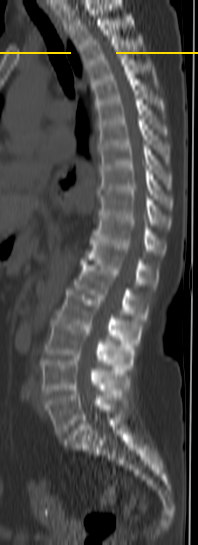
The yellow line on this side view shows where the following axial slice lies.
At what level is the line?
The line runs through the body of T3.
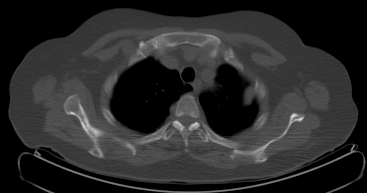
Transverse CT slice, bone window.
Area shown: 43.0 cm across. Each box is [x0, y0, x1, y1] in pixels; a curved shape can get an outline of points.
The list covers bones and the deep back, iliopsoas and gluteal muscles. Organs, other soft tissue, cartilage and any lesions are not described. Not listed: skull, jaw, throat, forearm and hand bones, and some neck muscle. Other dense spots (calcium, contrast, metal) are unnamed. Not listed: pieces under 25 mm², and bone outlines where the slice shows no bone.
[{"structure": "T3 vertebra", "location": "[175, 95, 198, 117] and [173, 125, 194, 145]"}, {"structure": "part of T4", "location": "[198, 129, 207, 141] and [164, 129, 173, 139] and [189, 122, 198, 128] and [173, 121, 181, 125]"}, {"structure": "left 1st rib", "location": "[225, 54, 242, 69]"}, {"structure": "left 2nd rib", "location": "[255, 81, 264, 97]"}, {"structure": "left 3rd rib", "location": "[255, 114, 266, 128]"}, {"structure": "left 4th rib", "location": "outline 201,122 217,136 235,144 226,146 213,141 206,133"}, {"structure": "right 1st rib", "location": "[129, 49, 145, 65]"}, {"structure": "right 2nd rib", "location": "[105, 75, 115, 93]"}, {"structure": "right 3rd rib", "location": "[103, 109, 114, 125]"}, {"structure": "right 4th rib", "location": "[137, 125, 167, 143]"}, {"structure": "sternum", "location": "[159, 31, 215, 47]"}, {"structure": "left clavicle", "location": "[209, 47, 219, 56]"}, {"structure": "right clavicle", "location": "[158, 47, 164, 52]"}, {"structure": "left scapula", "location": "outline 294,112 302,114 303,118 294,121 279,139 267,147 264,160 257,161 248,154 232,155 235,148 253,151 278,136"}, {"structure": "right scapula", "location": "outline 72,95 79,97 81,105 96,127 126,139 134,146 134,152 124,145 101,137 99,147 102,156 92,154 92,144 83,132 79,119 67,114 64,109 66,99"}, {"structure": "left deep back muscles", "location": "[189, 134, 209, 152]"}, {"structure": "right deep back muscles", "location": "[161, 133, 182, 151]"}]